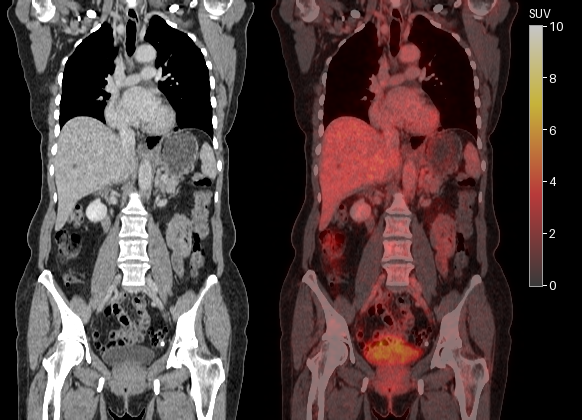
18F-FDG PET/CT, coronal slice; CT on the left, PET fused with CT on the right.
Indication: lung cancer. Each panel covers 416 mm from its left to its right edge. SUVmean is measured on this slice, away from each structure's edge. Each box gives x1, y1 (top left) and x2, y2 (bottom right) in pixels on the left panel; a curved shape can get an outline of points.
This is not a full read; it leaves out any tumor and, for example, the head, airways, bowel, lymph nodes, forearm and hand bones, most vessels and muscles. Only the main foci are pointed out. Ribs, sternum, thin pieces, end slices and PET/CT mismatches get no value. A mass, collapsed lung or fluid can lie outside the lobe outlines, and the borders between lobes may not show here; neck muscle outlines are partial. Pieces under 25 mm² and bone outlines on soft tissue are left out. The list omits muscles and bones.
The plane lies in the middle of the trunk.
[{"structure": "left adrenal", "location": "x1=154 y1=171 x2=163 y2=192"}, {"structure": "bladder", "location": "x1=102 y1=345 x2=153 y2=363", "uptake": "SUV up to 5.7 here"}, {"structure": "right kidney", "location": "x1=86 y1=199 x2=105 y2=220", "uptake": "mean SUV 2.5, below the liver"}, {"structure": "liver", "location": "x1=54 y1=116 x2=122 y2=230 and x1=126 y1=152 x2=136 y2=173", "uptake": "mean SUV 3.1"}, {"structure": "lower lobe of the left lung", "location": "x1=176 y1=96 x2=211 y2=138 and x1=147 y1=137 x2=157 y2=147", "uptake": "mean SUV 0.5, well below the liver"}, {"structure": "lower lobe of the right lung", "location": "x1=59 y1=107 x2=103 y2=126", "uptake": "mean SUV 0.8, well below the liver"}, {"structure": "middle lobe of the right lung", "location": "x1=59 y1=88 x2=109 y2=111", "uptake": "mean SUV 0.7, well below the liver"}, {"structure": "upper lobe of the left lung", "location": "x1=145 y1=17 x2=209 y2=108", "uptake": "mean SUV 0.6, well below the liver"}, {"structure": "upper lobe of the right lung", "location": "x1=62 y1=22 x2=116 y2=93", "uptake": "mean SUV 0.5, well below the liver"}, {"structure": "pancreas", "location": "x1=162 y1=176 x2=178 y2=194", "uptake": "mean SUV 1.9, below the liver"}, {"structure": "spleen", "location": "x1=200 y1=142 x2=216 y2=177", "uptake": "mean SUV 2.0, below the liver"}, {"structure": "stomach with its contents", "location": "x1=153 y1=129 x2=197 y2=177", "uptake": "mean SUV 1.5, below the liver"}, {"structure": "heart muscle", "location": "outline 159,103 166,103 171,107 175,112 175,123 171,132 156,136 146,132 142,126 145,124 153,129 160,129 167,125 167,112 159,106", "uptake": "mean SUV 2.6, below the liver"}, {"structure": "left atrium", "location": "x1=121 y1=86 x2=157 y2=123", "uptake": "mean SUV 2.4, below the liver"}, {"structure": "right atrium", "location": "x1=104 y1=101 x2=133 y2=128", "uptake": "mean SUV 2.4, below the liver"}, {"structure": "left ventricle", "location": "x1=145 y1=105 x2=167 y2=128", "uptake": "mean SUV 2.6, below the liver"}, {"structure": "aorta", "location": "x1=137 y1=159 x2=150 y2=192 and x1=135 y1=45 x2=155 y2=61", "uptake": "mean SUV 2.5, below the liver"}, {"structure": "left iliac artery", "location": "x1=147 y1=277 x2=156 y2=291"}, {"structure": "right iliac artery", "location": "x1=104 y1=289 x2=112 y2=303"}, {"structure": "left iliac vein", "location": "outline 146,276 149,277 146,282 150,290 158,296 163,306 163,310 160,310 150,295 141,290 142,285 146,282"}, {"structure": "right iliac vein", "location": "x1=110 y1=274 x2=120 y2=288 and x1=96 y1=298 x2=103 y2=312"}, {"structure": "IVC", "location": "x1=113 y1=129 x2=134 y2=183", "uptake": "mean SUV 2.6, below the liver"}, {"structure": "portal or splenic vein", "location": "x1=161 y1=174 x2=166 y2=179"}, {"structure": "pulmonary artery", "location": "x1=121 y1=67 x2=154 y2=85", "uptake": "mean SUV 1.9, below the liver"}]
Increased uptake in or close to the bladder lies at x1=106 y1=347 x2=108 y2=350 and x1=109 y1=339 x2=147 y2=361; highest among them: SUV up to 5.7 here.